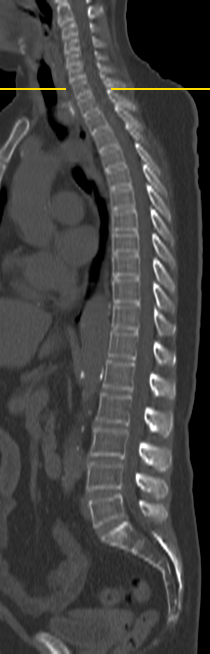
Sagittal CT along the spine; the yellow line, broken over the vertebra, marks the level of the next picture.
Level: C7.
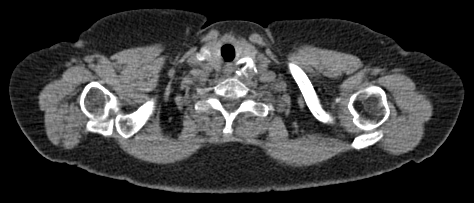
Axial CT, soft-tissue window.
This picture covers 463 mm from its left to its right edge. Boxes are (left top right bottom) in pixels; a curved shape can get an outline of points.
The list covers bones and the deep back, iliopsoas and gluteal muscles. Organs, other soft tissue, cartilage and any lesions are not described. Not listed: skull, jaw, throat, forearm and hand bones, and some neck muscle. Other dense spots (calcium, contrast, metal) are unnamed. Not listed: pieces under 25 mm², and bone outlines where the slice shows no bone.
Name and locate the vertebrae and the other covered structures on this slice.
Structures:
C7 vertebra: (197 78 248 96) and (211 103 247 131)
Part of T1: (241 101 267 116) and (195 100 220 109)
Left clavicle: outline 288,62 297,65 304,73 330,121 323,121 312,112 289,70
Right clavicle: (115 98 155 136)
Left humerus: (348 85 389 130)
Right humerus: (80 82 118 124)
Left scapula: (352 131 380 149) and (326 109 337 121)
Right scapula: (86 115 116 136)
Left deep back muscles (part): (235 115 260 139)
Right deep back muscles (part): (197 114 222 136)